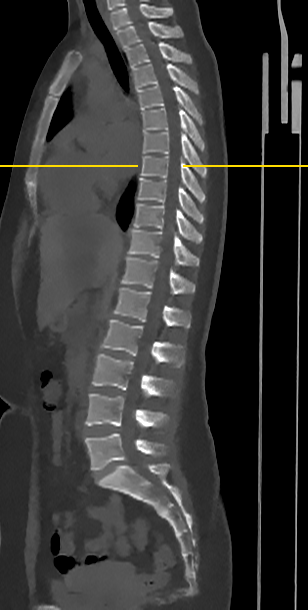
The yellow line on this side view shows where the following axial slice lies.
The line runs through the body of T8.
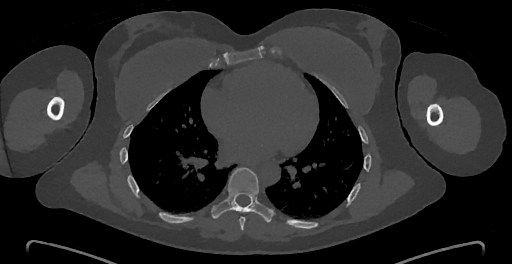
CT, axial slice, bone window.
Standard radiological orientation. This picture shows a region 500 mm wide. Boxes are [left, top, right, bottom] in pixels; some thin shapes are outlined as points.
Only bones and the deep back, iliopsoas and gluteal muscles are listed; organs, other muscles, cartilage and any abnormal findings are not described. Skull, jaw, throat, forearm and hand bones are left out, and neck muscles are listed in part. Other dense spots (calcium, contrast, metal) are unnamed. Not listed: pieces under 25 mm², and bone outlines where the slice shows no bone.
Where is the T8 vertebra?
At [212, 167, 271, 222].
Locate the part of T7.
At [239, 218, 244, 231].
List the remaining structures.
Right 8th rib: [158, 212, 195, 222]
Left 6th rib: [363, 153, 371, 171]
Left deep back muscles: [246, 215, 287, 237]
Right 4th rib: [147, 89, 170, 109]
Left 4th rib: [315, 75, 347, 108]
Left 8th rib: [283, 218, 317, 228] and [269, 209, 275, 215]
Sternum: [227, 48, 261, 63]
Left 7th rib: [346, 183, 360, 206]
Left humerus: [427, 103, 444, 125]
Right 5th rib: [123, 124, 133, 137]
Right 7th rib: [127, 175, 139, 197]
Right 6th rib: [120, 147, 126, 163]
Left 5th rib: [358, 126, 367, 143]
Right humerus: [46, 97, 65, 120]
Right deep back muscles: [200, 213, 237, 235]